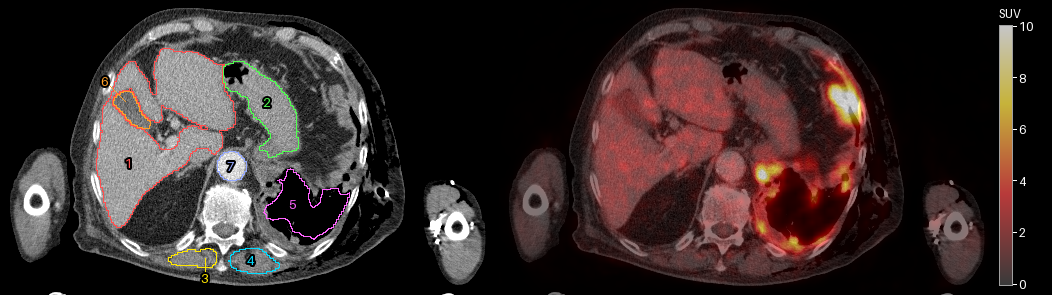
PET/CT with FDG, axial view; left: CT; right: fused PET/CT.
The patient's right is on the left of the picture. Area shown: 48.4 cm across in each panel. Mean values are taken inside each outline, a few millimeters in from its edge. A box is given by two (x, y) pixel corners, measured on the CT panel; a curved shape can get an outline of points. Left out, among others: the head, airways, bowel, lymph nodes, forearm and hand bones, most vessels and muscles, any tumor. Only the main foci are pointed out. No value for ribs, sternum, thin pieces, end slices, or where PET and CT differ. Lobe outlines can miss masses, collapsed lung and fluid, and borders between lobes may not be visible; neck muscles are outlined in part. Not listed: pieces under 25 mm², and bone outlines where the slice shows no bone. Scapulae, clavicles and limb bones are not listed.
Level of the lung bases and upper abdomen.
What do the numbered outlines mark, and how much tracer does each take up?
1: liver, mean SUV 2.0
2: stomach with its contents, mean SUV 1.5; in or next to it: SUV up to 6.5 here
3: right paraspinal muscles, mean SUV 0.9
4: left paraspinal muscles, mean SUV 0.9
5: lower lobe of the left lung, mean SUV 1.1
6: gallbladder, mean SUV 1.8
7: aorta, mean SUV 1.9
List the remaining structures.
Right adrenal: (177, 163)-(199, 176)
IVC: (190, 149)-(212, 164)
Portal or splenic vein: (165, 135)-(178, 148) and (171, 117)-(178, 128)
Vertebrae (parts of two levels): (196, 186)-(250, 253) and (217, 260)-(226, 270); mean SUV 1.7
Right ribs: (103, 74)-(113, 93) and (94, 123)-(98, 142) and (91, 174)-(101, 200) and (177, 232)-(193, 250) and (122, 239)-(149, 256)
Left ribs: (333, 54)-(339, 67) and (359, 101)-(366, 125) and (360, 148)-(366, 165) and (348, 188)-(358, 210) and (310, 240)-(332, 257) and (267, 243)-(286, 256)
Increased uptake in the lower chest or upper abdomen, left of the midline covers (328, 63)-(363, 125) (peak above the display maximum of SUV 10). An area of increased uptake lies in the chest, left of the midline, next to the lower lobe of the left lung, covering (256, 168)-(284, 234); peak above the display maximum of SUV 10. There is a focus of increased uptake in the chest, left of the midline, next to the lower lobe of the left lung (SUV up to 7.1 here), at (336, 164)-(352, 194). There is a focus of increased uptake in the chest, left of the midline, next to the lower lobe of the left lung and a left rib (SUV up to 7.1 here), at (281, 226)-(335, 252). There is a focus of increased uptake in the left lung field, in or next to the lower lobe of the left lung (SUV up to 5.0 here), at (308, 188)-(322, 207).